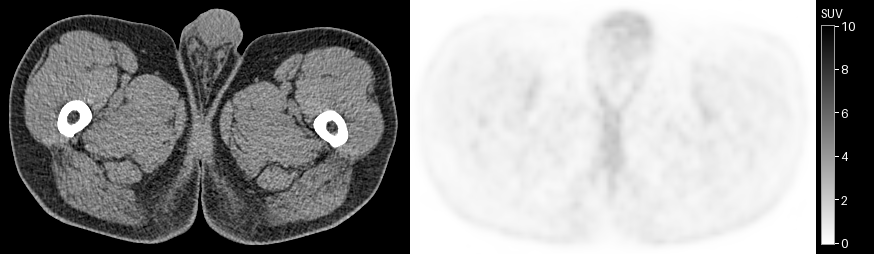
[18F]FDG PET/CT, axial slice; CT on the left, PET in inverted gray scale on the right.
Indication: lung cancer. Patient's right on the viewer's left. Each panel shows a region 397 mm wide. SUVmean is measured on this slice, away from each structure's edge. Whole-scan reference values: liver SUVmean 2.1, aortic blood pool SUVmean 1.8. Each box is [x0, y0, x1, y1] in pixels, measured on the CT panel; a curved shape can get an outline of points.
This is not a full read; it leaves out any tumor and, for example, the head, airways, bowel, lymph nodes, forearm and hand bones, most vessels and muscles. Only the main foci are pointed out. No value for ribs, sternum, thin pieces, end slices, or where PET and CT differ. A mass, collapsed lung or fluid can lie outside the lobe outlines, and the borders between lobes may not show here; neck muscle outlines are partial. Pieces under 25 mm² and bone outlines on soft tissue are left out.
Level of the upper thighs, below the pelvic bones.
[{"structure": "left gluteus maximus", "location": "[273, 160, 345, 218]", "uptake": "SUVmean about 0.6"}, {"structure": "right gluteus maximus", "location": "[58, 154, 134, 219]", "uptake": "SUVmean about 0.5"}, {"structure": "left femur", "location": "[314, 110, 347, 146]", "uptake": "SUVmean about 0.7"}, {"structure": "right femur", "location": "[57, 100, 91, 136]", "uptake": "SUVmean about 0.8"}]